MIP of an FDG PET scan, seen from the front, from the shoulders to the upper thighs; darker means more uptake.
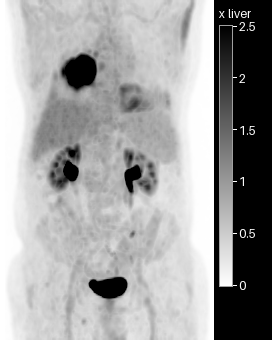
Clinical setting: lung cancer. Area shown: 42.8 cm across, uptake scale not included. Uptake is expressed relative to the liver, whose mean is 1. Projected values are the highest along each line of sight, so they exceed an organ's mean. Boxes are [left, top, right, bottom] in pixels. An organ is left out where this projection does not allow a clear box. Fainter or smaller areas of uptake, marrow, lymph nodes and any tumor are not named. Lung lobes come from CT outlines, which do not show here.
[{"structure": "heart", "location": "[82, 74, 155, 115]", "uptake": "peak uptake 2.0 times the liver's mean"}, {"structure": "liver", "location": "[31, 97, 117, 163]", "uptake": "projected value about 1.1 x the liver's mean"}, {"structure": "spleen", "location": "[117, 105, 177, 165]", "uptake": "projected value about 0.8 x the liver's mean"}, {"structure": "right kidney", "location": "[43, 137, 89, 193]", "uptake": "peak over 2.5 x liver, where the scale ends"}, {"structure": "left kidney", "location": "[119, 144, 160, 198]", "uptake": "peak over 2.5 x liver, where the scale ends"}, {"structure": "urinary bladder", "location": "[87, 274, 127, 300]", "uptake": "peak over 2.5 x liver, where the scale ends"}]
Increased uptake in the chest, right of the midline covers [59, 53, 97, 92] (peak over 2.5 x liver, where the scale ends).